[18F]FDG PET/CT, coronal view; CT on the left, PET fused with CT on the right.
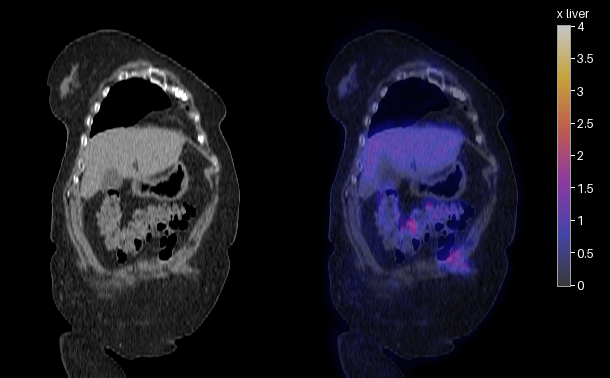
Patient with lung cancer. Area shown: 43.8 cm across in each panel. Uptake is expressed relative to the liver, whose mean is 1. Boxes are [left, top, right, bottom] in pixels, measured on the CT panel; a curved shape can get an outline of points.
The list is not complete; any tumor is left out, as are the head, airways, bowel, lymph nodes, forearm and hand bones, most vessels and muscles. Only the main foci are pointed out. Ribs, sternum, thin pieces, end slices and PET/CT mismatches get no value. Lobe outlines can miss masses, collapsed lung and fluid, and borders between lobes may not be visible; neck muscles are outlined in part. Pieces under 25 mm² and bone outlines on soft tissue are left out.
The plane lies in the front part of the trunk.
Anatomy and uptake:
- Gallbladder: [100, 169, 122, 190]; mean uptake 0.5 times the liver's
- Liver: [81, 128, 186, 199]; mean uptake on this slice 0.8 times the whole liver's mean
- Right middle lobe: [92, 87, 168, 133]; mean uptake 0.2 times the liver's
- Right upper lobe: [116, 78, 163, 96]
- Stomach: [132, 162, 187, 199]; mean uptake 0.3 times the liver's
- Sternum: [149, 69, 165, 90]
- Right ribs: [119, 72, 126, 80] and [103, 87, 108, 96] and [95, 103, 99, 111] and [87, 116, 91, 127] and [81, 134, 85, 146] and [78, 159, 83, 168] and [74, 175, 77, 180]